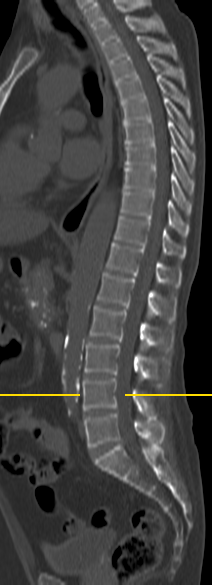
Sagittal CT along the spine; the yellow line, broken over the vertebra, marks the level of the next picture.
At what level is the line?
The slice is at L4.
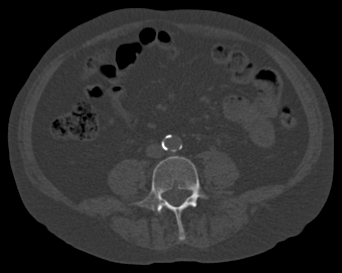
Axial CT, bone window.
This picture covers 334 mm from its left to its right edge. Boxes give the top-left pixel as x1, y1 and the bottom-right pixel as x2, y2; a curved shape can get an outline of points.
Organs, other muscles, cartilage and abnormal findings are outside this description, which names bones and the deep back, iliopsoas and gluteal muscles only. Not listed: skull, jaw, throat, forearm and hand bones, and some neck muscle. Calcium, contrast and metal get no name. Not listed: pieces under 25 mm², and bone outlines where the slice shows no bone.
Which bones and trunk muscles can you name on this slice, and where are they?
Labeled structures:
- L4 vertebra: outline 174,156 193,163 199,192 206,196 197,196 195,205 187,205 179,214 183,239 179,239 176,214 166,205 157,212 134,204 150,195 154,168 162,160
- Left deep back muscles: x1=187 y1=203 x2=246 y2=245
- Right deep back muscles: x1=113 y1=211 x2=175 y2=249
- Left psoas: x1=204 y1=151 x2=236 y2=189
- Right psoas: x1=111 y1=160 x2=146 y2=195